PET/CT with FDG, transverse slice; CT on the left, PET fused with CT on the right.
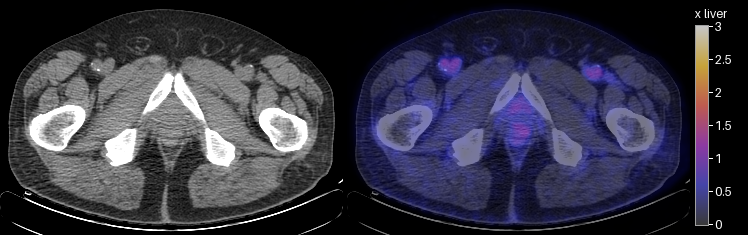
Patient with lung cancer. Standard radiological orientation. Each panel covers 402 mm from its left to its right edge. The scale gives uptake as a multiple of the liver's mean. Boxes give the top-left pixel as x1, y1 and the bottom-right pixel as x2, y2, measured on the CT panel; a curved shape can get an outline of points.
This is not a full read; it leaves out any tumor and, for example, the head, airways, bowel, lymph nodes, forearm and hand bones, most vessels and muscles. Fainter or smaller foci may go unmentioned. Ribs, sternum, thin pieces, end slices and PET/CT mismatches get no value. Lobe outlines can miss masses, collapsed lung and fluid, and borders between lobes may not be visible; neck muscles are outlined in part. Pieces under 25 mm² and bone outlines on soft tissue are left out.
Pelvic level.
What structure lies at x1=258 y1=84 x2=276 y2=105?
Left iliopsoas muscle, about 0.2 x liver.
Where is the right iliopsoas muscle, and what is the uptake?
At x1=65 y1=76 x2=87 y2=100; about 0.3 x liver.
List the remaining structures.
Left pubis: outline 177,73 181,75 196,101 203,122 193,117 175,92; about 0.2 x liver
Right ischium: x1=105 y1=129 x2=135 y2=165; about 0.2 x liver
Right pubis: outline 168,73 172,77 168,93 155,108 144,114 143,111 151,94; about 0.3 x liver
Right femoral vein: x1=104 y1=62 x2=110 y2=68
Right femoral artery: x1=91 y1=60 x2=101 y2=70
Left femur: x1=259 y1=107 x2=308 y2=151; about 0.2 x liver
Left ischium: x1=205 y1=128 x2=234 y2=166; about 0.2 x liver
Right femur: x1=30 y1=104 x2=85 y2=150; about 0.3 x liver
Right gluteus maximus: x1=43 y1=154 x2=142 y2=207; about 0.3 x liver
Left gluteus maximus: x1=191 y1=158 x2=285 y2=206; about 0.2 x liver